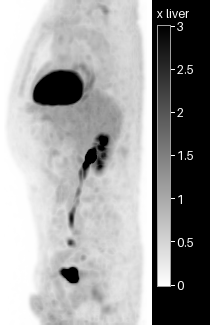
MIP of an FDG PET scan, lateral view, front of the body on the left, from the shoulders to the upper thighs; darker means more uptake.
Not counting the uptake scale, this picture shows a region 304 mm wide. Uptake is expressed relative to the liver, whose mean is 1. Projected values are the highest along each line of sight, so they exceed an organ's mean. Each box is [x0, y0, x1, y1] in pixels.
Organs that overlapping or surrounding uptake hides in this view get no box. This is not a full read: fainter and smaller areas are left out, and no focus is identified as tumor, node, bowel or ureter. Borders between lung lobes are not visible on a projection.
[{"structure": "heart", "location": "[29, 62, 95, 108]", "uptake": "peak over 3 x liver, where the scale ends"}, {"structure": "liver", "location": "[23, 79, 123, 160]", "uptake": "projected value about 1.1 x the liver's mean"}, {"structure": "urinary bladder", "location": "[55, 267, 80, 285]", "uptake": "peak over 3 x liver, where the scale ends"}, {"structure": "kidney region", "location": "[84, 124, 117, 178]", "uptake": "peak over 3 x liver, where the scale ends"}]
Further increased uptake at [68, 212, 73, 225] (peak uptake 2.9 times the liver's mean) lies outside the named organs, though on this projection it may overlap them.